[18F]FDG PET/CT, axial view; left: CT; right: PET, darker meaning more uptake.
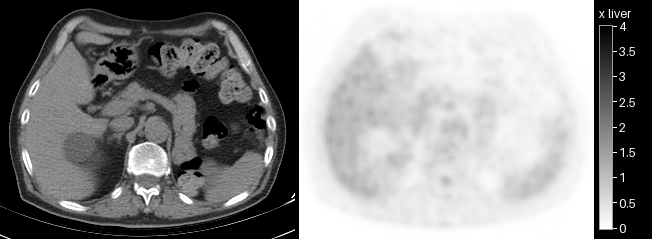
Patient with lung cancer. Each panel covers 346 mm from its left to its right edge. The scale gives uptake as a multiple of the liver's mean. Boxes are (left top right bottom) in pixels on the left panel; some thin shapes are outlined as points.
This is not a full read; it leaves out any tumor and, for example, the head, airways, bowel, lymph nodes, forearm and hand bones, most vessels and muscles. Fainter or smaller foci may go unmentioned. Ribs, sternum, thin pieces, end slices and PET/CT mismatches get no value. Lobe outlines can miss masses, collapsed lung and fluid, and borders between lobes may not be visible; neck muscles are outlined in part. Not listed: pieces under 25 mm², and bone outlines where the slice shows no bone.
Abdomen.
Right adrenal gland at (108 131 123 141). Liver, (27 43 107 199) and (77 32 110 44), mean uptake on this slice 1.0 times the whole liver's mean. Pancreas, (173 94 195 157) and (118 82 150 104), mean uptake 0.7 times the liver's. Spleen, (206 151 262 202), mean uptake 0.8 times the liver's. Stomach, (95 41 137 79), mean uptake 0.5 times the liver's. Aorta, (145 116 169 141), mean uptake 0.9 times the liver's. The inferior vena cava is at (110 116 133 130), mean uptake 0.9 times the liver's. The portal and splenic vein is at (104 100 130 115) and outline 151,93 158,94 172,101 177,110 177,122 174,121 173,114 167,108 154,99 149,98. Left deep back muscles, (151 192 197 217), mean uptake 0.3 times the liver's. Right deep back muscles (98 194 142 214): mean uptake 0.3 times the liver's. The vertebrae (parts of two levels) are at (128 142 166 167) and (137 188 158 204). The right ribs are at (29 81 38 95) and (22 110 28 123) and (22 151 31 173) and (111 188 120 197) and (60 201 85 210). Left ribs at (243 62 249 70) and (260 90 267 102) and (268 117 275 130) and (265 148 272 164) and (225 193 246 205) and (179 194 191 203).